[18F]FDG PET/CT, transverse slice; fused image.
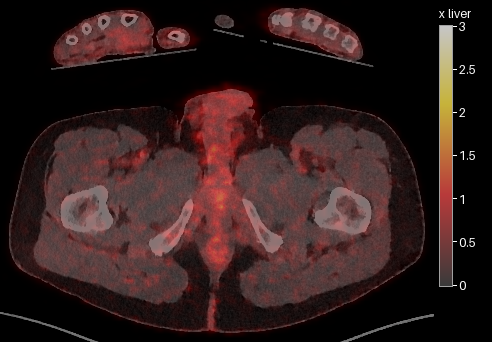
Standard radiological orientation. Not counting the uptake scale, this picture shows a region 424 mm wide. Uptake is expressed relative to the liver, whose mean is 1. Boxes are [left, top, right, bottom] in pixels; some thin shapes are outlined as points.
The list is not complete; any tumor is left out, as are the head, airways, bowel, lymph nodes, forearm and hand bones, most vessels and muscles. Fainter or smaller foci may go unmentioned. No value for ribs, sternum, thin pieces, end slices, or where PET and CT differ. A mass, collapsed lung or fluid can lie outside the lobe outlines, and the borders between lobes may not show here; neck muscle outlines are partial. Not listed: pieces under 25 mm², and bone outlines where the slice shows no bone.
Pelvic level.
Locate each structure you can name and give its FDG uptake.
Left gluteus maximus [242, 233, 388, 304]: about 0.2 x liver. Right gluteus maximus, [41, 230, 186, 300], about 0.2 x liver. Right iliopsoas muscle: [108, 181, 115, 191]. Left ischiopubic ramus and ischium, outline 243,200 255,207 262,225 281,238 281,246 276,251 266,251 260,242, about 0.3 x liver. The right ischiopubic ramus and ischium are at outline 190,200 192,209 179,239 169,251 156,254 150,241 179,219 183,206, about 0.5 x liver. Left femur [315, 186, 371, 234]: about 0.3 x liver. The right femur is at [60, 186, 113, 232], about 0.2 x liver.